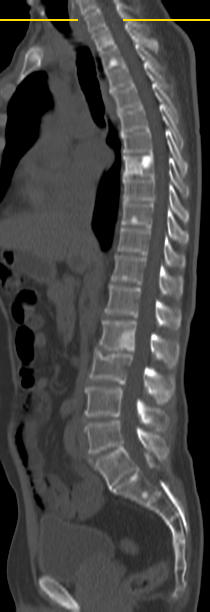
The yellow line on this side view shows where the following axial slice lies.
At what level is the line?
The line runs through the body of T1.
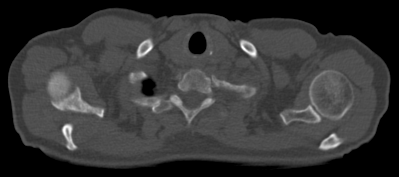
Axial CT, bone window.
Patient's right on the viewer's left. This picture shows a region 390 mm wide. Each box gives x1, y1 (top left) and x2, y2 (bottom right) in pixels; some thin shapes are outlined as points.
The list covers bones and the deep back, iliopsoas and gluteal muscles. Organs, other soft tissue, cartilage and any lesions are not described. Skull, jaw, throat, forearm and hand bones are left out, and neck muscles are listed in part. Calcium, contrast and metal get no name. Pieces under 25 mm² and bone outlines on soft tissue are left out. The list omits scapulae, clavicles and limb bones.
Structures:
T1 vertebra: x1=177 y1=70 x2=211 y2=94 and x1=175 y1=98 x2=214 y2=122
Part of T2: x1=152 y1=95 x2=180 y2=112
Left 1st rib: x1=213 y1=78 x2=255 y2=97
Right 1st rib: x1=130 y1=72 x2=146 y2=83
Right 2nd rib: x1=133 y1=96 x2=164 y2=107
Left deep back muscles: x1=196 y1=112 x2=219 y2=132
Right deep back muscles: x1=159 y1=110 x2=182 y2=131